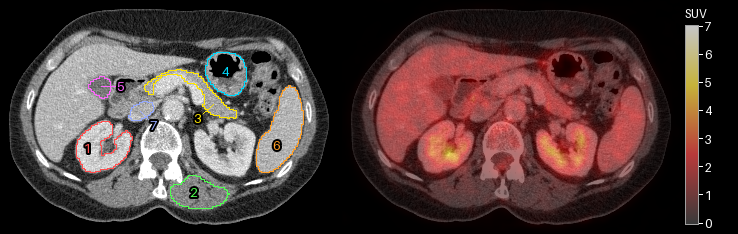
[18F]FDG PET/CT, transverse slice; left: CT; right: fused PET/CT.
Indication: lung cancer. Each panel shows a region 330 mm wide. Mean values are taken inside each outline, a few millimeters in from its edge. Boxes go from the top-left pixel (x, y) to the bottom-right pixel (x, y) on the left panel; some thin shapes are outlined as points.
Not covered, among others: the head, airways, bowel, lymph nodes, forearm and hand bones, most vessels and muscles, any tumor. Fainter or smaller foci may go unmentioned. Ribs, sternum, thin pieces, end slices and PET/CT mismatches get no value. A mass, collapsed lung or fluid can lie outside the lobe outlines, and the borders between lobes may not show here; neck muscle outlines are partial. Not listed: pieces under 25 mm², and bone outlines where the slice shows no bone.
Abdominal level.
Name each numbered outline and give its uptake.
1: right kidney, SUVmean about 2.8, above the liver
2: left deep back muscles, SUVmean about 0.6
3: pancreas, SUVmean about 2.1, similar to the liver
4: stomach, SUVmean about 1.0, below the liver
5: gallbladder, SUVmean about 1.9, similar to the liver
6: spleen, SUVmean about 2.0, similar to the liver
7: inferior vena cava, SUVmean about 1.6, below the liver
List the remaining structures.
Left kidney: (194, 122) to (255, 177); SUVmean about 2.9, above the liver
Liver: outline (90, 44) (123, 45) (134, 52) (192, 60) (152, 74) (99, 75) (90, 80) (87, 88) (101, 99) (104, 112) (64, 147) (58, 161) (53, 161) (40, 148) (34, 131) (37, 99) (48, 76) (71, 53); SUVmean about 1.9
Aorta: (162, 98) to (184, 120); SUVmean about 1.9, similar to the liver
Portal and splenic vein: (154, 75) to (183, 94) and (188, 84) to (203, 104); SUVmean about 1.8, similar to the liver
Right deep back muscles: (91, 175) to (152, 205); SUVmean about 0.7
Left psoas: (185, 142) to (189, 155)
Right psoas: (131, 141) to (138, 157)
Vertebrae (parts of two levels): (139, 122) to (181, 181) and (147, 169) to (155, 177) and (165, 169) to (173, 178) and (153, 179) to (166, 197); SUVmean about 1.9
Right ribs: (27, 90) to (33, 109) and (36, 152) to (49, 166) and (65, 173) to (79, 180)
Left ribs: (293, 69) to (303, 80) and (307, 104) to (310, 121) and (278, 162) to (290, 177) and (245, 179) to (261, 185)
Increased uptake in or close to the left kidney lies at (206, 149) to (212, 154); peak SUV 4.3 in this picture. On PET there is increased uptake at (102, 148) to (114, 158), in or next to the right kidney (peak SUV 5.0 in this picture).